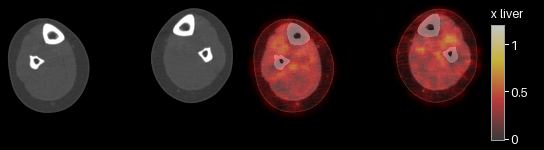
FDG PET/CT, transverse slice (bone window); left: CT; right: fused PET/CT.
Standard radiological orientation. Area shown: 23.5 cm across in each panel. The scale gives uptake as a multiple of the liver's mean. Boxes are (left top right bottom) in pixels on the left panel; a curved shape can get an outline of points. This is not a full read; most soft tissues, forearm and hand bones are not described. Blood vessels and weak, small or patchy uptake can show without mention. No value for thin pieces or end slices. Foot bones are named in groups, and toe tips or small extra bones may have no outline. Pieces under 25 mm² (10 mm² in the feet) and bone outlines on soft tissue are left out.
The slice passes through the lower legs.
| Structure | Location | Uptake |
|---|---|---|
| left fibula | (198 47 212 62) | - |
| right fibula | (29 55 43 69) | - |
| left tibia | (173 14 195 37) | mean uptake 0.1 times the liver's |
| right tibia | (42 23 64 45) | mean uptake 0.1 times the liver's |